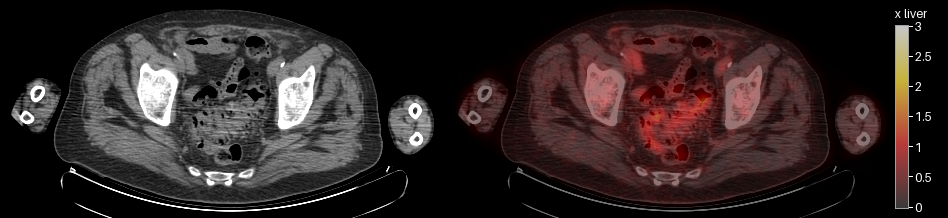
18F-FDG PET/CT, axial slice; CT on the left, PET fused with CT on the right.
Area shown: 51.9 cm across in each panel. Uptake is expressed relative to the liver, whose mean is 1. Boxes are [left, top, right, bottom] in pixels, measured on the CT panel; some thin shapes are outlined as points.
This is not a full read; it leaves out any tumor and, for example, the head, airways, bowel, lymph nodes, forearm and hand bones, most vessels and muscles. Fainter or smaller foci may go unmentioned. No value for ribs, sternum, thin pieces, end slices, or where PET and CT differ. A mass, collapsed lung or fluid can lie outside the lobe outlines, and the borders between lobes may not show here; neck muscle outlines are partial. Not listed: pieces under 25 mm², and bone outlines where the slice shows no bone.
The slice passes through the pelvis.
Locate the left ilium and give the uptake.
At [278, 67, 315, 128]; mean uptake 0.5 times the liver's.
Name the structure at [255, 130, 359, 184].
Left gluteus maximus, mean uptake 0.2 times the liver's.
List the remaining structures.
Right gluteus maximus: [87, 119, 188, 182]; mean uptake 0.2 times the liver's
Right ilium and acetabulum: [138, 64, 177, 125]; mean uptake 0.5 times the liver's
Left external iliac vein: [267, 61, 278, 76]
Left external iliac artery: [278, 58, 284, 66]
Right external iliac artery: [173, 51, 180, 59]
Right iliopsoas: [131, 40, 173, 69]; mean uptake 0.3 times the liver's
Left gluteus medius: [320, 74, 359, 132]; mean uptake 0.2 times the liver's
Sacrum: [205, 172, 235, 184] and [238, 169, 253, 177] and [189, 167, 199, 175]
Right gluteus medius: [84, 64, 112, 119]; mean uptake 0.3 times the liver's
Right gluteus minimus: [114, 63, 142, 115]; mean uptake 0.3 times the liver's
Right external iliac vein: [175, 60, 184, 72]
Left iliopsoas: [278, 48, 323, 78]; mean uptake 0.3 times the liver's
Left gluteus minimus: outline 329,69 335,70 338,75 333,95 318,117 305,125; mean uptake 0.3 times the liver's